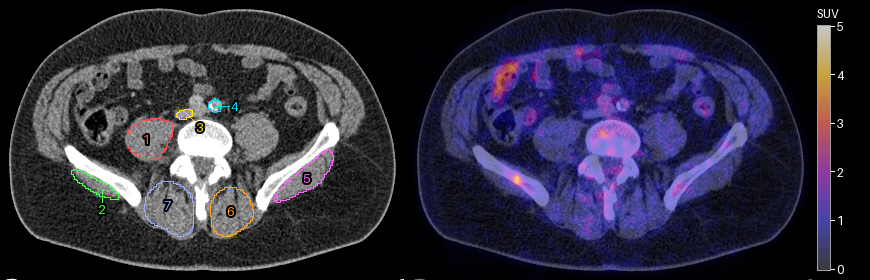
[18F]FDG PET/CT, axial view; CT on the left, PET fused with CT on the right.
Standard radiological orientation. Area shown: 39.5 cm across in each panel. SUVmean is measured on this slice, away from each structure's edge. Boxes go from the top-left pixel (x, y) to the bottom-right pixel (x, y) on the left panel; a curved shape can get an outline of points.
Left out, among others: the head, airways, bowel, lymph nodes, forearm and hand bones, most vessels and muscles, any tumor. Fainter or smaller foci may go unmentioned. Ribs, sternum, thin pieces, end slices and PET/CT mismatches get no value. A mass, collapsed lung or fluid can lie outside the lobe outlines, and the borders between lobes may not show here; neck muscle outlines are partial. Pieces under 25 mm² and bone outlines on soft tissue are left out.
Level of the iliac crests.
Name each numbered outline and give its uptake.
1: right psoas, SUVmean 0.8
2: right gluteus medius, SUVmean 0.6
3: right common iliac vein
4: left common iliac artery
5: left gluteus medius, SUVmean 0.7
6: left deep back muscles, SUVmean 0.8
7: right deep back muscles, SUVmean 0.9
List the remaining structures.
Right common iliac artery: (188, 95) to (203, 108)
Left common iliac vein: (193, 106) to (206, 116)
Left psoas: (234, 113) to (275, 157); SUVmean 0.9
Left ilium: outline (328, 122) (334, 122) (339, 129) (336, 144) (321, 151) (289, 176) (271, 195) (265, 210) (261, 210) (257, 205) (257, 195) (266, 180) (302, 159) (314, 147); SUVmean 1.1
Right ilium: outline (66, 145) (72, 146) (103, 171) (135, 186) (139, 192) (138, 205) (129, 204) (110, 184) (76, 167) (66, 156) (63, 148); SUVmean 1.0
Vertebrae (parts of two levels): (177, 120) to (231, 156) and (169, 157) to (188, 173) and (215, 157) to (230, 176) and (179, 165) to (194, 181) and (209, 166) to (225, 182) and (195, 188) to (205, 219); SUVmean 1.7